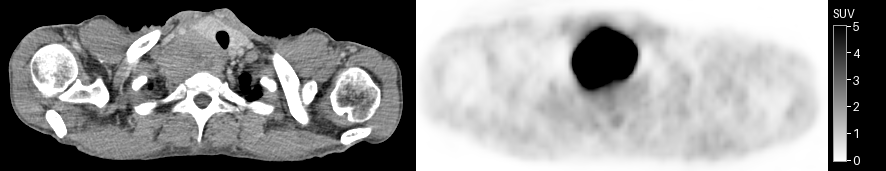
[18F]FDG PET/CT, axial view; CT on the left, PET in inverted gray scale on the right.
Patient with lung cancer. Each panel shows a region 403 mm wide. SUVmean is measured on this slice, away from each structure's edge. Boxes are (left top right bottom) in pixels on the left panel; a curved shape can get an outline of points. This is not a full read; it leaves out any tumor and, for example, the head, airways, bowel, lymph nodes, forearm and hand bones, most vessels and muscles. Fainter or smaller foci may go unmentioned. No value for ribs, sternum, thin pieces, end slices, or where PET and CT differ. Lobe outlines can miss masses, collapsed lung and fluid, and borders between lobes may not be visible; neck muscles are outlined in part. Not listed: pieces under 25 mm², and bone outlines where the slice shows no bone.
The slice passes through the thoracic inlet.
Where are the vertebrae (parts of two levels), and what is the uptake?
At (185 72 220 90) and outline 188,91 197,92 192,100 199,109 208,107 213,99 210,92 217,92 222,101 232,104 238,111 214,111 204,121 199,137 199,124 192,113 171,111 174,104 187,97; SUVmean 1.7.
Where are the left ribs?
At (261 78 275 90) and outline 223,83 245,103 257,101 270,106 272,110 269,113 259,113 223,96 220,91.
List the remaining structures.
Left thyroid lobe: (218 24 244 55); SUVmean 1.2
Left upper lobe: (241 75 249 91) and (248 88 260 99)
Left humerus: (330 67 379 122); SUVmean 0.5
Right clavicle: (128 30 161 61); SUVmean 0.4
Right scapula: (56 78 108 107) and (46 110 66 137); SUVmean 0.8
Left deep back muscles: (207 115 237 142); SUVmean 1.2
Left scapula: (301 83 315 115) and (341 127 369 145); SUVmean 0.8
Left clavicle: outline 273,53 287,62 297,79 301,109 308,118 304,123 291,112 271,58; SUVmean 0.8
Right deep back muscles: (164 114 195 140); SUVmean 1.3
Right humerus: (31 44 77 96); SUVmean 0.3
Right ribs: (133 77 146 90) and (162 86 183 100) and (136 101 155 114)
Right thyroid lobe: (196 19 217 41)
An area of increased uptake lies in the lower neck, near the midline, next to the spine, covering (154 23 222 94); peak above SUV 5, the top of the scale.